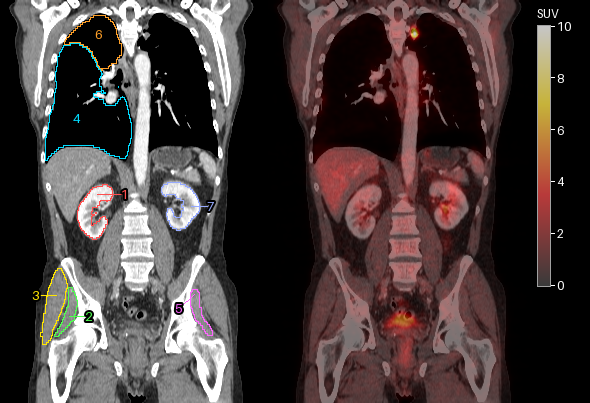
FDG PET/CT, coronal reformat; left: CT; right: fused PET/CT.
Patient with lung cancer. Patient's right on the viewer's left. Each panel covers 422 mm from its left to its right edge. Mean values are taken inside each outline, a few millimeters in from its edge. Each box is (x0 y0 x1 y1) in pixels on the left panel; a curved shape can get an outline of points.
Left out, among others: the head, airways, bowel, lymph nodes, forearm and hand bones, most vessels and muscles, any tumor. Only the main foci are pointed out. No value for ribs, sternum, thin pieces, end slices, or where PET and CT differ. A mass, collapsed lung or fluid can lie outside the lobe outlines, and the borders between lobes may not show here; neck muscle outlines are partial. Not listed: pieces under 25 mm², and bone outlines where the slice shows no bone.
The plane lies in the middle of the trunk.
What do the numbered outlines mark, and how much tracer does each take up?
1: right kidney, SUVmean about 1.5
2: right gluteus minimus, SUVmean about 0.9
3: right gluteus medius, SUVmean about 0.9
4: right lower lobe, SUVmean about 0.3
5: left gluteus minimus, SUVmean about 1.0
6: right upper lobe, SUVmean about 0.4
7: left kidney, SUVmean about 2.0
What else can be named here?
Left adrenal gland: (153 165 165 171)
Right adrenal gland: (106 167 110 175)
Urinary bladder: (128 321 138 327)
Liver: (47 148 109 222); SUVmean about 2.2
Left lower lobe: (148 56 217 155) and (155 92 159 98); SUVmean about 0.3
Left upper lobe: (137 13 199 66); SUVmean about 0.4
Pancreas: (179 171 199 183); SUVmean about 1.4
Spleen: (193 148 215 177); SUVmean about 1.6
Stomach: (153 146 190 168); SUVmean about 0.8
Aorta: (133 54 150 185); SUVmean about 1.5
Left iliac vein: (150 276 162 295)
Right iliac vein: (113 276 121 290)
Portal and splenic vein: (183 167 191 173)
Pulmonary artery: (108 75 112 78)
Left deep back muscles: (139 0 145 3)
Right deep back muscles: (111 0 119 3)
Left gluteus medius: (197 264 225 333); SUVmean about 0.9
Left iliopsoas: (150 208 189 299); SUVmean about 1.0
Right iliopsoas: (75 214 121 301); SUVmean about 0.9
Left ilium and acetabulum: outline 197,255 201,255 203,261 192,281 189,292 189,310 195,322 195,329 186,329 180,333 175,331 171,338 175,343 177,341 180,351 166,351 165,339 171,318 171,304 186,288 192,269 192,262; SUVmean about 0.9
Left inferior pubic (ischiopubic) ramus: (151 362 157 376)
Right ilium and acetabulum: outline 65,257 69,257 72,261 74,275 80,286 88,292 99,306 103,331 105,332 105,342 107,343 105,348 96,346 101,338 97,331 94,333 86,327 77,327 75,323 78,314 78,298 69,277 60,263; SUVmean about 0.9
Right inferior pubic (ischiopubic) ramus: (114 362 121 376)
Sacrum: (132 289 141 290)
Left clavicle: (181 0 191 8)
Right clavicle: (67 0 78 6)
Left femur: (177 328 226 402); SUVmean about 0.5
Right femur: (48 326 95 402); SUVmean about 0.5
Left humerus: (210 0 229 16); SUVmean about 0.5
Right humerus: (32 0 47 10); SUVmean about 0.3
Left scapula: outline 194,2 200,7 209,7 213,13 221,17 220,33 229,75 227,104 224,102 224,92 213,37 205,24 192,16 190,6; SUVmean about 0.9
Right scapula: outline 65,0 69,4 66,16 52,26 46,37 42,56 39,102 35,104 34,92 37,83 37,66 43,40 43,24 40,13 49,6 59,6; SUVmean about 0.8
Vertebrae (parts of 8 levels): (119 0 140 10) and outline 111,7 114,7 118,11 119,9 120,11 124,9 124,18 127,22 134,20 134,9 136,11 140,9 141,11 145,7 147,8 144,14 141,14 135,19 136,23 122,23 122,17 119,14 116,14 and (120 26 136 38) and (122 39 135 51) and (132 193 135 196) and (124 201 144 211) and (122 216 150 233) and (120 238 152 258) and (122 262 152 282); SUVmean about 1.8
Right ribs: (99 7 111 14) and (73 15 85 25) and (117 24 119 29) and (59 36 65 42) and (51 54 56 63) and (49 73 53 80) and (47 88 52 96) and (45 105 50 115) and (43 127 46 138) and (40 152 44 162) and (46 184 49 190)
Left ribs: (147 7 162 14) and (171 13 185 21) and (138 26 140 31) and (190 28 197 36) and (199 45 205 55) and (203 62 209 72) and (208 81 213 91) and (211 99 215 108) and (213 120 217 132) and (218 146 221 158) and (216 176 218 185) and (207 206 210 213)
Increased uptake in or close to the urinary bladder lies at (123 313 145 325); peak SUV 5.7 in this picture. On PET there is increased uptake at (174 204 180 213), in or next to the left kidney (peak SUV 5.0 in this picture).
Focal uptake in the left lung field, in or next to the left upper lobe, at (141 26 151 38): peak SUV 9.7 in this picture.